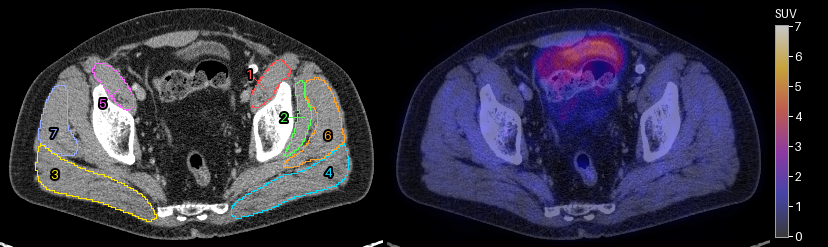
[18F]FDG PET/CT, axial view; CT on the left, PET fused with CT on the right.
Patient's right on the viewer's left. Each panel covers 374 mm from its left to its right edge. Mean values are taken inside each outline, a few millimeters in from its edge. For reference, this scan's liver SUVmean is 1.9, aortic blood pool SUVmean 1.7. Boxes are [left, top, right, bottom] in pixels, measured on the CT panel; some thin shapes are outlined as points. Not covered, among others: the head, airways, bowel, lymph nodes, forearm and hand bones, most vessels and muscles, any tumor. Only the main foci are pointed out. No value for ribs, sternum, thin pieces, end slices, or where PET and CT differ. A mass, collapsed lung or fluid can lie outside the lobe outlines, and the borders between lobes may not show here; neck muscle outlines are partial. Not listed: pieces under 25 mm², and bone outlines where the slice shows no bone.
Pelvis.
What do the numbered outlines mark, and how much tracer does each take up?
1: left iliopsoas, SUVmean about 0.9
2: left gluteus minimus, SUVmean about 1.1
3: right gluteus maximus, SUVmean about 0.7
4: left gluteus maximus, SUVmean about 0.7
5: right iliopsoas, SUVmean about 0.8
6: left gluteus medius, SUVmean about 1.0
7: right gluteus medius, SUVmean about 1.0
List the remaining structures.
Right external iliac artery: [132, 83, 137, 90]
Left external iliac vein: [240, 90, 248, 101]
Right external iliac vein: [135, 88, 145, 99]
Right gluteus minimus: outline 78,85 84,88 85,113 91,132 105,155 94,152 81,139 69,118 72,96; SUVmean about 1.2
Left ilium and acetabulum: [254, 82, 293, 161]; SUVmean about 1.1
Right ilium and acetabulum: [92, 85, 134, 164]; SUVmean about 1.1
Sacrum: [175, 203, 227, 219] and [158, 207, 173, 216]; SUVmean about 0.5